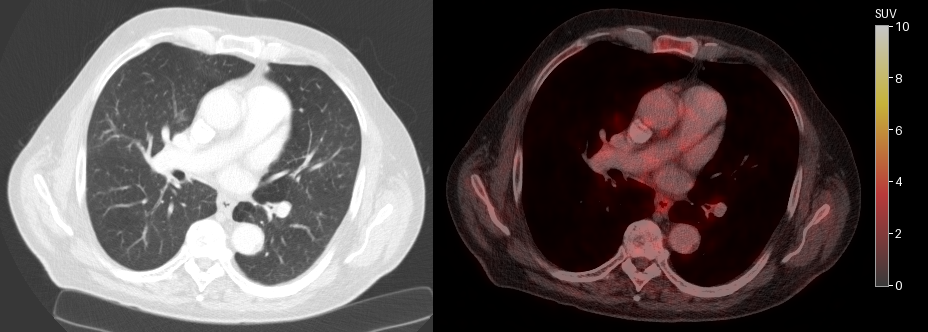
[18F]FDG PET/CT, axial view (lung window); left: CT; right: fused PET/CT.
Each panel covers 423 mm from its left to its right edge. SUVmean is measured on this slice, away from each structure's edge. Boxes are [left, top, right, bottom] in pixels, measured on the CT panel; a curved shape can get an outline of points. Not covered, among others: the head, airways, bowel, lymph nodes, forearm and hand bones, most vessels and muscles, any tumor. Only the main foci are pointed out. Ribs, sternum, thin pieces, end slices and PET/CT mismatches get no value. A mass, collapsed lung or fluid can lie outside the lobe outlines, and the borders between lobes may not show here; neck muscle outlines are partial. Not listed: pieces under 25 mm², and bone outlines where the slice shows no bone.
The slice passes through the chest.
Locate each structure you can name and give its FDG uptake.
[{"structure": "left lower lobe", "location": "[232, 200, 348, 285]", "uptake": "SUVmean 0.5"}, {"structure": "right lower lobe", "location": "[86, 155, 216, 269]", "uptake": "SUVmean 0.4"}, {"structure": "right middle lobe", "location": "[86, 44, 196, 163]", "uptake": "SUVmean 0.4"}, {"structure": "left upper lobe", "location": "[255, 63, 360, 203]", "uptake": "SUVmean 0.4"}, {"structure": "right upper lobe", "location": "[180, 47, 254, 106] and [153, 43, 169, 48]", "uptake": "SUVmean 0.4"}, {"structure": "left atrium", "location": "[224, 167, 239, 180]"}, {"structure": "aorta", "location": "[201, 90, 239, 128] and [232, 224, 262, 254]", "uptake": "SUVmean 1.6"}, {"structure": "pulmonary artery", "location": "outline 258,87 276,90 286,103 285,116 265,136 234,149 206,171 189,172 169,165 170,153 200,153 237,140 244,126 244,100 250,90 and [278, 204, 288, 216]", "uptake": "SUVmean 1.4"}, {"structure": "left deep back muscles", "location": "[207, 281, 246, 303]", "uptake": "SUVmean 1.0"}, {"structure": "right deep back muscles", "location": "[158, 277, 194, 296]", "uptake": "SUVmean 0.9"}, {"structure": "left scapula", "location": "outline 388,204 392,207 391,212 372,227 363,250 347,261 347,258 363,245 367,229 380,210"}, {"structure": "right scapula", "location": "outline 36,175 42,178 60,219 71,233 55,220 48,202 35,184"}, {"structure": "sternum", "location": "[217, 35, 260, 56]"}, {"structure": "vertebrae (parts of three levels)", "location": "[187, 221, 225, 259] and [186, 260, 199, 269] and [209, 264, 220, 271] and outline 186,267 194,270 197,274 209,275 220,270 223,270 223,274 210,280 200,289 197,281 187,271 and [197, 295, 202, 300]"}, {"structure": "right ribs", "location": "outline 137,45 139,51 124,60 109,75 99,92 95,91 107,67 118,56 and [77, 150, 85, 203] and outline 183,248 187,252 185,261 162,279 137,281 115,274 115,270 135,273 156,270 175,259"}, {"structure": "left ribs", "location": "[341, 86, 365, 131] and [351, 169, 363, 219] and outline 228,252 232,268 248,282 261,287 294,284 316,269 327,255 331,256 320,273 294,293 263,296 244,290 230,277 222,265"}]